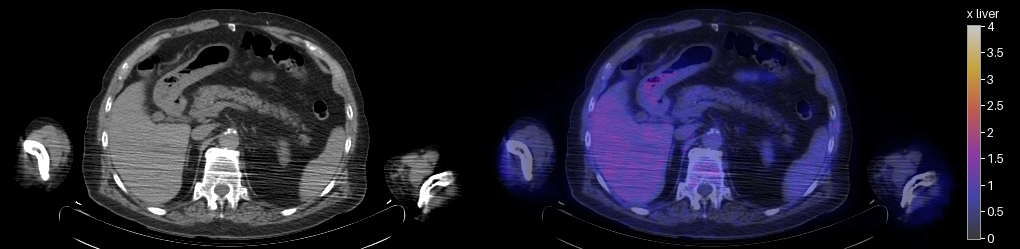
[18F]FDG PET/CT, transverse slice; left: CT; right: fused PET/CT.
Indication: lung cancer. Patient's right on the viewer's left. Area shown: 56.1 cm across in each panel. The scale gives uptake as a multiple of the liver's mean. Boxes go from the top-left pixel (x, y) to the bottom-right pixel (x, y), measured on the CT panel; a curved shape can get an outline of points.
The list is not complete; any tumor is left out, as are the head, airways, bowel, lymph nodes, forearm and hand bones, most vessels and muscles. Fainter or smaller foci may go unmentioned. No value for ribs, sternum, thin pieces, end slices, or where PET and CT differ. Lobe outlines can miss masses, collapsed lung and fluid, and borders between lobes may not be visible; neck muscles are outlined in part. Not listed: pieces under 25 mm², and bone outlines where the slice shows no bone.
The slice passes through the abdomen.
[{"structure": "right adrenal gland", "location": "(186, 145) to (190, 162)"}, {"structure": "gallbladder", "location": "(152, 113) to (162, 118)"}, {"structure": "left kidney", "location": "(277, 141) to (289, 164)"}, {"structure": "liver", "location": "(108, 81) to (189, 204)", "uptake": "mean uptake on this slice 1.1 times the whole liver's mean"}, {"structure": "pancreas", "location": "(194, 85) to (298, 125) and (299, 135) to (310, 144)", "uptake": "mean uptake 0.7 times the liver's"}, {"structure": "spleen", "location": "(299, 127) to (344, 200)", "uptake": "mean uptake 0.8 times the liver's"}, {"structure": "stomach", "location": "(156, 44) to (235, 95)", "uptake": "mean uptake 0.7 times the liver's"}, {"structure": "aorta", "location": "(218, 128) to (238, 148)", "uptake": "mean uptake 0.8 times the liver's"}, {"structure": "inferior vena cava", "location": "(191, 124) to (211, 139)"}, {"structure": "portal and splenic vein", "location": "(213, 101) to (247, 110)"}, {"structure": "left deep back muscles", "location": "(227, 205) to (273, 223)", "uptake": "mean uptake 0.3 times the liver's"}, {"structure": "right deep back muscles", "location": "(172, 202) to (215, 222)", "uptake": "mean uptake 0.5 times the liver's"}, {"structure": "left humerus", "location": "(419, 173) to (447, 203)", "uptake": "mean uptake 0.3 times the liver's"}, {"structure": "right humerus", "location": "(19, 139) to (48, 179)", "uptake": "mean uptake 0.3 times the liver's"}, {"structure": "vertebra", "location": "(202, 150) to (240, 208)", "uptake": "mean uptake 0.9 times the liver's"}, {"structure": "right ribs", "location": "(106, 98) to (110, 111) and (102, 132) to (106, 146) and (114, 174) to (125, 191) and (194, 184) to (199, 198) and (148, 208) to (165, 214)"}, {"structure": "left ribs", "location": "(347, 106) to (352, 118) and (345, 138) to (350, 151) and (322, 181) to (334, 195) and (282, 208) to (295, 214)"}]